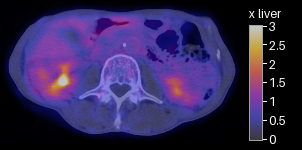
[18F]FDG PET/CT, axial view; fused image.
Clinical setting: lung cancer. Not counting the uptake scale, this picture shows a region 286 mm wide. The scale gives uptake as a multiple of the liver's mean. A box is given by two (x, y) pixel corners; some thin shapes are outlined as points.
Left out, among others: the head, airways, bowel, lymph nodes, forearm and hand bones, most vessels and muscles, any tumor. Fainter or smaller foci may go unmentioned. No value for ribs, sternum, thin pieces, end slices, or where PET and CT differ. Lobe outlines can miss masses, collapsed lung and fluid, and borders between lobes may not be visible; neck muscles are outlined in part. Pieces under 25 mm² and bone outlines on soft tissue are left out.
The slice passes through the abdomen.
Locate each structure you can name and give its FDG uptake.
Outlined structures:
Gallbladder: (73, 29)-(86, 45)
Left kidney: (165, 74)-(193, 102); about 1.5 x liver
Right kidney: (34, 57)-(68, 86); about 1.3 x liver
Liver: (32, 15)-(96, 57); mean uptake on this slice 0.9 times the whole liver's mean
Stomach with its contents: (140, 19)-(164, 33); about 0.7 x liver
Aorta: (123, 37)-(139, 52); about 0.8 x liver
IVC: (96, 47)-(110, 57)
Left paraspinal muscles: (123, 103)-(173, 133); about 0.3 x liver
Right paraspinal muscles: (64, 99)-(113, 131); about 0.4 x liver
Left psoas muscle: (142, 66)-(160, 93); about 0.2 x liver
Right psoas muscle: (79, 65)-(98, 89); about 0.3 x liver
Vertebra: outline (117, 55) (130, 57) (135, 62) (141, 88) (160, 102) (149, 98) (135, 102) (125, 97) (117, 107) (117, 101) (111, 95) (102, 101) (96, 94) (78, 98) (84, 91) (100, 84) (105, 63); about 0.7 x liver
On PET there is increased uptake at (52, 69)-(68, 90), in or next to the right kidney (peak above the display maximum of 3 x liver).